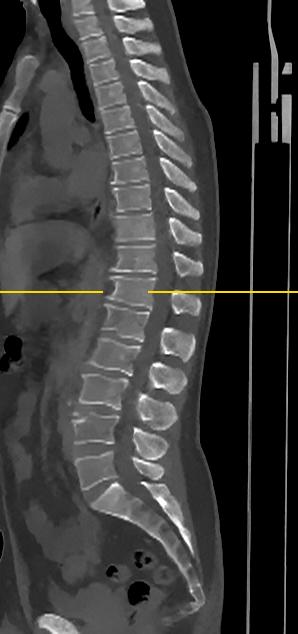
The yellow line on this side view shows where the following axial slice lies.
The slice is at T12.
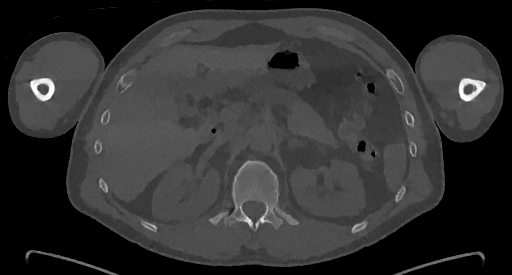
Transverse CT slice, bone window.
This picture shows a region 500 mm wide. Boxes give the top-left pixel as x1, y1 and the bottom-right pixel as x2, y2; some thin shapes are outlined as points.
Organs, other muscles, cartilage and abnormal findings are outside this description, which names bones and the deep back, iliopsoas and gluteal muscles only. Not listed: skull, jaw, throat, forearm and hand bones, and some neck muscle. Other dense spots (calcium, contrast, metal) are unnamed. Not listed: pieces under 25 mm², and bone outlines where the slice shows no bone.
Labeled structures:
- T12 vertebra: x1=226 y1=159 x2=281 y2=234
- Left 7th rib: x1=388 y1=71 x2=404 y2=93
- Left 8th rib: x1=405 y1=111 x2=413 y2=127
- Left 9th rib: x1=409 y1=142 x2=416 y2=156
- Left 10th rib: x1=395 y1=187 x2=405 y2=203
- Left 11th rib: x1=351 y1=222 x2=365 y2=232
- Left 12th rib: x1=277 y1=208 x2=297 y2=224
- Right 7th rib: x1=115 y1=76 x2=131 y2=93
- Right 8th rib: x1=101 y1=110 x2=110 y2=124
- Right 9th rib: x1=95 y1=140 x2=100 y2=153
- Right 10th rib: x1=100 y1=179 x2=106 y2=193
- Right 11th rib: x1=141 y1=222 x2=157 y2=232
- Right 12th rib: x1=210 y1=211 x2=228 y2=223
- Left humerus: x1=457 y1=76 x2=486 y2=101
- Right humerus: x1=29 y1=76 x2=54 y2=101
- Left deep back muscles: x1=258 y1=227 x2=340 y2=255
- Right deep back muscles: x1=169 y1=225 x2=248 y2=253